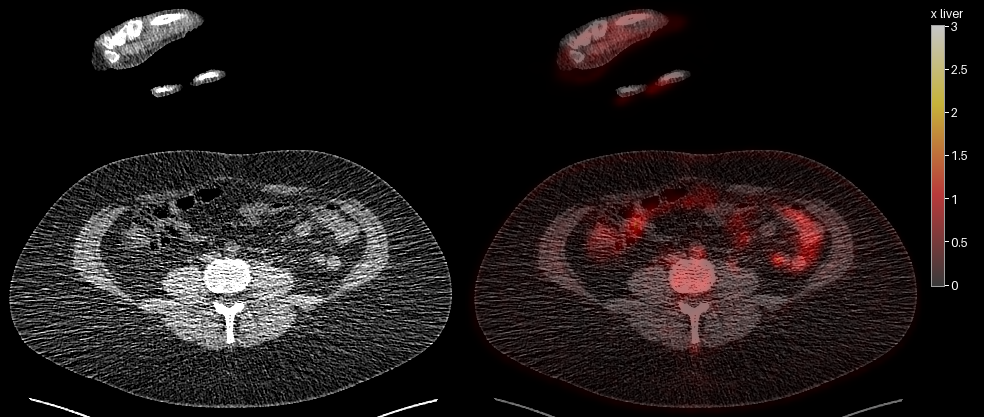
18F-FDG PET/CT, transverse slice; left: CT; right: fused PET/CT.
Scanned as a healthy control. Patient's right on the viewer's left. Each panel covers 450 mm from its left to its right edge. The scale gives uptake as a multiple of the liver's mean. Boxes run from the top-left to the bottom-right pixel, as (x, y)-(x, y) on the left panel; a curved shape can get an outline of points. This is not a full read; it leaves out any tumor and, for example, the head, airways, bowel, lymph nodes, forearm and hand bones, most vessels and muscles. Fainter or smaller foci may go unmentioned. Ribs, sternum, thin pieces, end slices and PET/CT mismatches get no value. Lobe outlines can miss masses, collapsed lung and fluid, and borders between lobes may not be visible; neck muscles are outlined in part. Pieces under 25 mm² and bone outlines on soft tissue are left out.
Abdominal level.
IVC: (200, 251)-(220, 262). The left paraspinal muscles are at (236, 304)-(292, 346), about 0.1 x liver. Right paraspinal muscles (167, 310)-(225, 346): about 0.2 x liver. Left psoas muscle, (253, 261)-(291, 297), about 0.2 x liver. Right psoas muscle (166, 266)-(203, 302): about 0.2 x liver. Vertebra (204, 260)-(251, 292) and outline (215, 304) (226, 307) (241, 304) (240, 311) (236, 312) (232, 318) (232, 342) (227, 342) (226, 317) (216, 311): about 0.7 x liver.